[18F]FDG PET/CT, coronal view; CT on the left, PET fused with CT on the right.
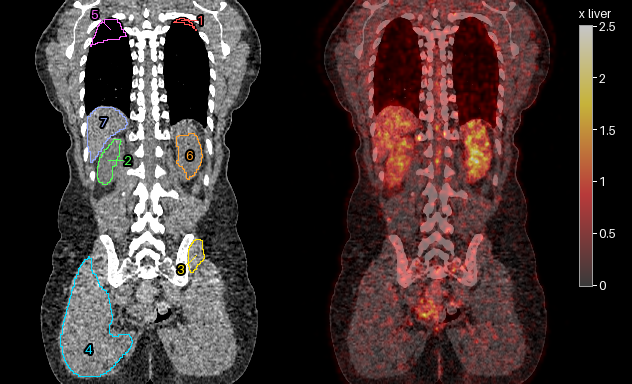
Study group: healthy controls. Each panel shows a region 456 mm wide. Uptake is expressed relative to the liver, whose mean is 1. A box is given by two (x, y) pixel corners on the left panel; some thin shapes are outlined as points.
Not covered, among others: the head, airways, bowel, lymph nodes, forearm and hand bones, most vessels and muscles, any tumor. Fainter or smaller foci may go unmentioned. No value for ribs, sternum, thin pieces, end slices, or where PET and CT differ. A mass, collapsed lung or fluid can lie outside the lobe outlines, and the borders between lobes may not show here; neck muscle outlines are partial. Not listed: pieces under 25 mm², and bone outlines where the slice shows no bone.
The plane lies in the back part of the trunk.
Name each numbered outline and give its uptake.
1: upper lobe of the left lung
2: right kidney
3: left gluteus medius, about 0.2 x liver
4: right gluteus maximus, about 0.2 x liver
5: upper lobe of the right lung, about 0.3 x liver
6: left kidney, about 1.4 x liver
7: liver, mean uptake on this slice 1.0 times the whole liver's mean
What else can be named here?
Lower lobe of the left lung: (164, 23)-(208, 125); about 0.3 x liver
Lower lobe of the right lung: (84, 37)-(131, 115); about 0.3 x liver
Left paraspinal muscles: (162, 207)-(180, 238) and (149, 0)-(165, 25); about 0.4 x liver
Right paraspinal muscles: (115, 210)-(133, 242) and (125, 0)-(143, 27); about 0.3 x liver
Left gluteus maximus: (162, 261)-(232, 374); about 0.2 x liver
Right gluteus medius: (92, 240)-(106, 273); about 0.2 x liver
Left iliac bone: (174, 235)-(193, 285); about 0.5 x liver
Right iliac bone: (99, 235)-(119, 286); about 0.6 x liver
Sacrum: (118, 249)-(176, 282) and (128, 248)-(133, 255) and (161, 248)-(164, 255); about 0.6 x liver
Left scapula: outline (194, 1) (194, 2) (195, 3) (196, 3) (198, 6) (199, 6) (200, 7) (201, 7) (201, 8) (202, 9) (205, 9) (206, 10) (209, 10) (209, 11) (210, 12) (213, 12) (214, 11) (214, 10) (217, 10) (218, 9) (219, 9) (220, 8) (220, 3) (221, 3) (222, 2) (222, 1) (223, 1) (223, 2) (224, 3) (225, 3) (225, 5) (223, 7) (223, 8) (220, 10) (220, 11) (218, 11) (217, 12) (217, 14) (216, 15) (216, 18) (217, 19) (217, 21) (216, 20) (216, 19) (214, 17) (214, 16) (212, 14) (211, 14) (211, 13) (210, 12) (209, 12) (208, 11) (205, 11) (205, 10) (204, 9) (202, 9) (201, 8) (200, 8) (200, 7) (199, 6) (196, 6) (194, 3) and outline (219, 22) (221, 26) (221, 39) (224, 43) (227, 44) (228, 47) (227, 55) (223, 55) (222, 52)
Right scapula: outline (96, 0) (98, 0) (98, 2) (86, 9) (78, 20) (81, 15) (81, 10) (74, 6) (75, 1) (78, 1) (81, 4) (91, 4) and outline (76, 22) (76, 24) (75, 25) (75, 28) (74, 29) (74, 40) (73, 41) (73, 47) (72, 48) (72, 53) (70, 56) (70, 58) (68, 58) (68, 57) (66, 55) (66, 50) (67, 49) (67, 47) (68, 46) (68, 45) (69, 45) (71, 43) (72, 43) (73, 42) (73, 29) (74, 28) (74, 25)
Vertebrae (parts of 15 levels): (143, 9)-(147, 17) and (158, 13)-(163, 21) and (129, 15)-(132, 20) and (142, 21)-(150, 27) and (131, 25)-(161, 40) and (135, 41)-(144, 47) and (150, 41)-(157, 47) and (151, 48)-(155, 61) and (139, 50)-(142, 61) and (139, 66)-(142, 75) and (151, 66)-(155, 75) and (139, 79)-(142, 88) and (151, 79)-(156, 88) and (137, 92)-(143, 105) and (151, 92)-(157, 103) and (153, 107)-(158, 121) and (137, 108)-(143, 121) and (154, 123)-(160, 138) and (137, 125)-(142, 138) and (135, 145)-(142, 156) and (156, 147)-(161, 156) and (127, 166)-(143, 178) and (156, 166)-(164, 176) and (133, 183)-(147, 212) and outline (156, 183) (158, 183) (159, 187) (165, 192) (172, 191) (177, 193) (177, 197) (159, 195) (154, 212) (154, 202) (151, 198) (151, 192) and (134, 204)-(138, 216) and (157, 205)-(161, 214) and (135, 213)-(158, 232) and (131, 223)-(134, 231) and (160, 226)-(163, 232) and (134, 232)-(160, 250); about 0.5 x liver
Right ribs: (114, 13)-(123, 18) and (88, 21)-(98, 31) and (124, 28)-(130, 34) and (84, 38)-(91, 47) and (129, 40)-(134, 46) and (131, 51)-(136, 59) and (80, 56)-(85, 65) and (132, 66)-(138, 74) and (79, 72)-(83, 81) and (132, 79)-(137, 87) and (80, 88)-(83, 100) and (130, 92)-(135, 100) and (79, 106)-(83, 118) and (130, 111)-(136, 119) and (81, 123)-(85, 135) and (129, 133)-(136, 140) and (84, 148)-(87, 160) and (90, 171)-(94, 179)
Left ribs: outline (172, 12) (180, 13) (181, 15) (192, 15) (195, 16) (196, 18) (200, 19) (200, 22) (202, 23) (202, 25) (199, 22) (192, 20) (191, 18) (186, 17) (185, 15) (179, 15) (178, 17) (174, 18) (165, 18) (165, 15) (167, 13) (171, 13) and (162, 25)-(168, 31) and (200, 32)-(207, 43) and (159, 38)-(164, 44) and (208, 51)-(213, 62) and (157, 51)-(162, 59) and (157, 64)-(162, 72) and (210, 69)-(214, 78) and (157, 78)-(163, 87) and (210, 85)-(214, 96) and (159, 94)-(166, 102) and (209, 100)-(213, 112) and (161, 111)-(168, 118) and (207, 117)-(212, 131) and (161, 130)-(169, 138) and (207, 139)-(210, 154) and (204, 176)-(207, 184)
Increased uptake in or close to the left kidney lies at (181, 157)-(188, 163) and (182, 149)-(188, 154); brightest of these: peak above the display maximum of 2.5 x liver.